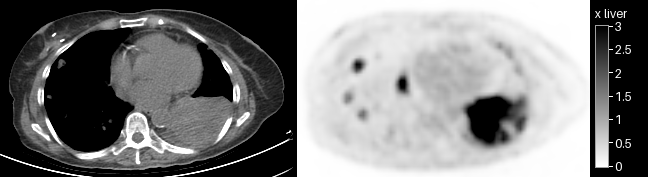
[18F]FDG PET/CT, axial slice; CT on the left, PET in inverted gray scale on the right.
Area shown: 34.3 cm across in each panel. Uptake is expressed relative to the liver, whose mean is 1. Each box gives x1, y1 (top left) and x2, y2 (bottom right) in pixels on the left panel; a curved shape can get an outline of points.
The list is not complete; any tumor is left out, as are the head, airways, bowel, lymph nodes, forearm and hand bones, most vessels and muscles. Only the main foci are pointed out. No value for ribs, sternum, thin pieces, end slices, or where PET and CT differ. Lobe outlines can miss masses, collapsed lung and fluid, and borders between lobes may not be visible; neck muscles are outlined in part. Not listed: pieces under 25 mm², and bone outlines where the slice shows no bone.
Thoracic level.
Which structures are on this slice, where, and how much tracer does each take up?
| Structure | Location | Uptake |
|---|---|---|
| right lower lobe | x1=45 y1=85 x2=131 y2=151 | mean uptake 0.6 times the liver's |
| right middle lobe | x1=46 y1=29 x2=129 y2=87 | mean uptake 0.3 times the liver's |
| left upper lobe | x1=193 y1=44 x2=232 y2=102 | mean uptake 0.6 times the liver's |
| myocardium | outline 180,47 193,50 200,61 200,74 196,82 181,90 177,86 192,72 189,57 183,54 169,67 159,62 | - |
| left atrium | x1=129 y1=76 x2=175 y2=106 | mean uptake 0.9 times the liver's |
| right atrium | x1=110 y1=50 x2=132 y2=88 | mean uptake 0.8 times the liver's |
| left ventricle | x1=154 y1=55 x2=191 y2=85 | - |
| right ventricle | x1=139 y1=34 x2=178 y2=59 | mean uptake 0.7 times the liver's |
| aorta | x1=151 y1=110 x2=169 y2=126 and x1=133 y1=56 x2=149 y2=74 | mean uptake 0.8 times the liver's |
| left deep back muscles | x1=141 y1=149 x2=172 y2=163 | mean uptake 0.4 times the liver's |
| right deep back muscles | x1=114 y1=149 x2=134 y2=162 | - |
| left scapula | x1=236 y1=112 x2=249 y2=126 | - |
| right scapula | x1=32 y1=124 x2=49 y2=139 | - |
| sternum | x1=119 y1=18 x2=146 y2=26 | - |
| vertebrae (parts of two levels) | outline 133,113 144,116 148,136 163,148 162,152 144,145 127,146 118,153 113,153 115,146 127,138 127,119 and x1=136 y1=151 x2=139 y2=163 | mean uptake 0.9 times the liver's |
| right ribs | x1=57 y1=43 x2=71 y2=54 and x1=43 y1=67 x2=49 y2=78 and x1=38 y1=89 x2=42 y2=105 and x1=46 y1=120 x2=60 y2=144 and x1=121 y1=131 x2=124 y2=139 and x1=79 y1=146 x2=115 y2=158 | - |
| left ribs | x1=188 y1=30 x2=205 y2=42 and x1=223 y1=62 x2=231 y2=74 and x1=233 y1=86 x2=239 y2=103 and x1=216 y1=118 x2=231 y2=142 and outline 152,130 166,143 191,150 192,152 174,152 164,148 150,134 | - |
Increased uptake in the chest, left of the midline, next to the left upper lobe covers x1=166 y1=94 x2=229 y2=147 (peak over 3 x liver, where the scale ends). Focal uptake in the right lung field, in or next to the right lower lobe, at x1=101 y1=75 x2=111 y2=93: peak over 3 x liver, where the scale ends. A focus of increased uptake lies in the right lung field, in or next to the right middle lobe, at x1=56 y1=59 x2=66 y2=70; peak uptake 2.9 times the liver's mean.